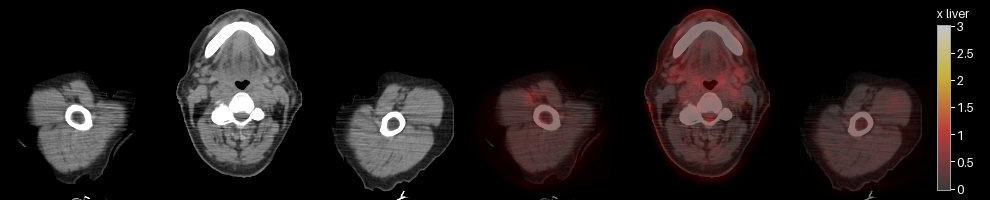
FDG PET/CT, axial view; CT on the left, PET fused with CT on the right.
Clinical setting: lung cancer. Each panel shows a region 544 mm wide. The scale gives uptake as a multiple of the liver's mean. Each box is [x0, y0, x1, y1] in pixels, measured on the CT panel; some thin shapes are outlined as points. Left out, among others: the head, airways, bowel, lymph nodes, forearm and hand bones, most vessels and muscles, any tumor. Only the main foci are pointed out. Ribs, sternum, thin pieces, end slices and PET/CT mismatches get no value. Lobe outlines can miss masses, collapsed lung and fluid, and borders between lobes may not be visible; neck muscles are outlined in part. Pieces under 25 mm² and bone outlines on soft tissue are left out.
Level of the middle cervical spine.
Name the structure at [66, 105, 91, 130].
Right humerus, about 0.3 x liver.
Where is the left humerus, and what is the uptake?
At [380, 112, 404, 136]; about 0.3 x liver.
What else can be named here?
Cervical vertebrae (parts of two levels): [231, 93, 251, 110] and [246, 103, 253, 111] and outline 230,104 236,110 234,111 229,108 228,110 234,120 240,124 247,120 256,109 259,109 262,112 262,117 259,119 255,119 252,117 242,125 232,121 229,118 226,118 223,121 224,123 222,124 218,124 214,122 212,120 212,113 221,106 226,107 228,109